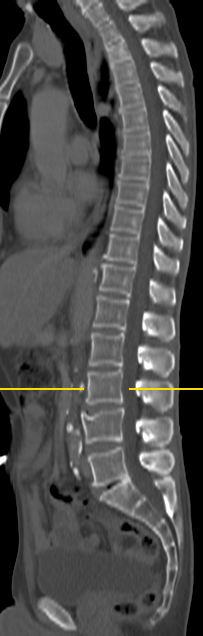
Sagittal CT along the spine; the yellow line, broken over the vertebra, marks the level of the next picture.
The slice is at L3.
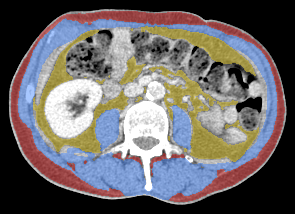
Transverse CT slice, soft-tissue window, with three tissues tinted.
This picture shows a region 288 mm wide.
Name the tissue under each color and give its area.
Red: subcutaneous fat, 59 cm²
Blue: skeletal muscle, 106 cm²
Yellow: visceral fat, 65 cm²